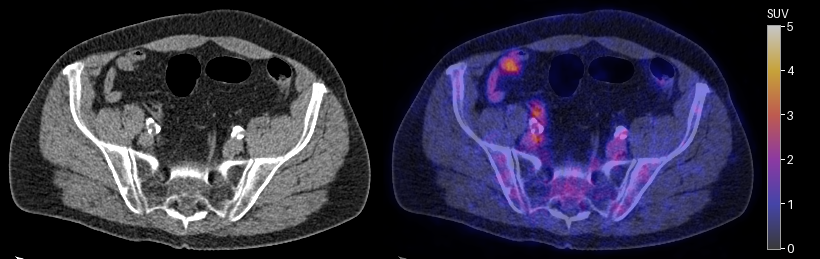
[18F]FDG PET/CT, axial slice; left: CT; right: fused PET/CT.
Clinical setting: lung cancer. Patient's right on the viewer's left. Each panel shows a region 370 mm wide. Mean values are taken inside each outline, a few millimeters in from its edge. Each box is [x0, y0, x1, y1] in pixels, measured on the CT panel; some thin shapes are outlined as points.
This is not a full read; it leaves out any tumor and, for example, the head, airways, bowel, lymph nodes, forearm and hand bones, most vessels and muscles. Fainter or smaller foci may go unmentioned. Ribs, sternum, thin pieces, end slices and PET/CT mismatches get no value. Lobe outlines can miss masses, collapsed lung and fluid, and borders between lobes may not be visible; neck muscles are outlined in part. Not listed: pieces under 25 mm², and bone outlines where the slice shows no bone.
Pelvis.
The left iliac artery is at [234, 127, 244, 138]. Right iliac artery at [146, 119, 157, 132]. The left iliac vein is at [229, 139, 244, 152]. The right iliac vein is at [138, 133, 151, 146]. Left deep back muscles, [195, 219, 220, 232], SUVmean 0.6. Right deep back muscles [148, 211, 180, 232]: SUVmean 0.9. The left gluteus maximus is at [237, 191, 325, 233], SUVmean 0.6. The right gluteus maximus is at [52, 171, 130, 221], SUVmean 0.5. Left gluteus medius outline 332,107 341,110 345,123 345,149 333,173 321,183 261,201 261,194 275,177 315,149 325,133: SUVmean 0.6. Right gluteus medius [40, 97, 111, 183]: SUVmean 0.6. Left gluteus minimus: outline 325,97 328,100 328,109 321,136 304,158 289,162 311,141 318,111. The right gluteus minimus is at [60, 82, 77, 130]. Left iliopsoas, [246, 88, 311, 155], SUVmean 0.7. Right iliopsoas [81, 87, 142, 144]: SUVmean 0.7. Left ilium outline 317,82 324,85 325,92 310,139 299,152 276,168 247,212 231,219 229,216 237,204 241,187 245,186 252,160 277,156 293,147 302,135 312,104 312,83: SUVmean 1.3. Right ilium, outline 75,62 82,63 80,116 101,139 127,150 139,212 134,212 126,204 103,151 78,127 72,116 69,80 63,70, SUVmean 1.3. Sacrum [131, 151, 250, 227]: SUVmean 1.2.